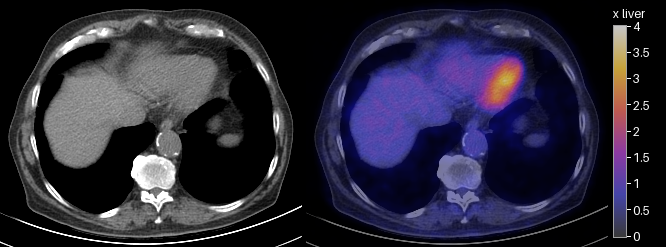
18F-FDG PET/CT, axial view; left: CT; right: fused PET/CT.
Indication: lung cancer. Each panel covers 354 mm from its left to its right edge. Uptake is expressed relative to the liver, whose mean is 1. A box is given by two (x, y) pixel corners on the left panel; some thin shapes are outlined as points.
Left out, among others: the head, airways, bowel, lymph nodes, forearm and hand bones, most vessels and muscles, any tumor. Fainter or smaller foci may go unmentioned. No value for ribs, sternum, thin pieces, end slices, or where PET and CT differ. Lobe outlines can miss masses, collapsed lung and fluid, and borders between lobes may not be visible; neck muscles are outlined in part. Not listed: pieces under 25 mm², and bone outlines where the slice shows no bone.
Lower chest and upper abdomen.
[{"structure": "liver", "location": "(44, 71)-(140, 165)", "uptake": "mean uptake on this slice 0.9 times the whole liver's mean"}, {"structure": "lower lobe of the left lung", "location": "(180, 67)-(274, 202)", "uptake": "about 0.2 x liver"}, {"structure": "lower lobe of the right lung", "location": "outline (53, 74) (61, 78) (43, 109) (40, 126) (49, 155) (59, 165) (72, 170) (93, 166) (104, 155) (116, 131) (143, 124) (153, 126) (151, 142) (131, 161) (131, 187) (128, 193) (122, 201) (108, 210) (88, 211) (68, 201) (50, 183) (41, 166) (35, 137) (36, 109) (39, 107) (41, 89)", "uptake": "about 0.2 x liver"}, {"structure": "middle lobe of the right lung", "location": "outline (93, 44) (104, 46) (95, 55) (86, 56) (49, 75) (52, 67) (63, 56)"}, {"structure": "upper lobe of the left lung", "location": "(230, 51)-(249, 68)"}, {"structure": "spleen", "location": "(221, 135)-(235, 144)"}, {"structure": "heart muscle", "location": "(177, 59)-(217, 110)", "uptake": "up to 3.5 x liver"}, {"structure": "right ventricle", "location": "(131, 55)-(197, 97)"}, {"structure": "aorta", "location": "(157, 130)-(181, 156)", "uptake": "about 0.8 x liver"}, {"structure": "IVC", "location": "(113, 107)-(144, 126)", "uptake": "about 0.8 x liver"}, {"structure": "left paraspinal muscles", "location": "(162, 204)-(206, 223)", "uptake": "about 0.4 x liver"}, {"structure": "right paraspinal muscles", "location": "(111, 205)-(153, 226)", "uptake": "about 0.5 x liver"}, {"structure": "vertebrae (parts of two levels)", "location": "(139, 156)-(169, 164) and (136, 167)-(173, 189) and (142, 194)-(172, 210)"}, {"structure": "right ribs", "location": "(32, 85)-(39, 106) and (31, 136)-(37, 157) and (46, 182)-(66, 205) and (100, 208)-(119, 217)"}, {"structure": "left ribs", "location": "(257, 64)-(269, 82) and (273, 113)-(278, 133) and (268, 157)-(277, 176) and (209, 200)-(242, 211)"}]